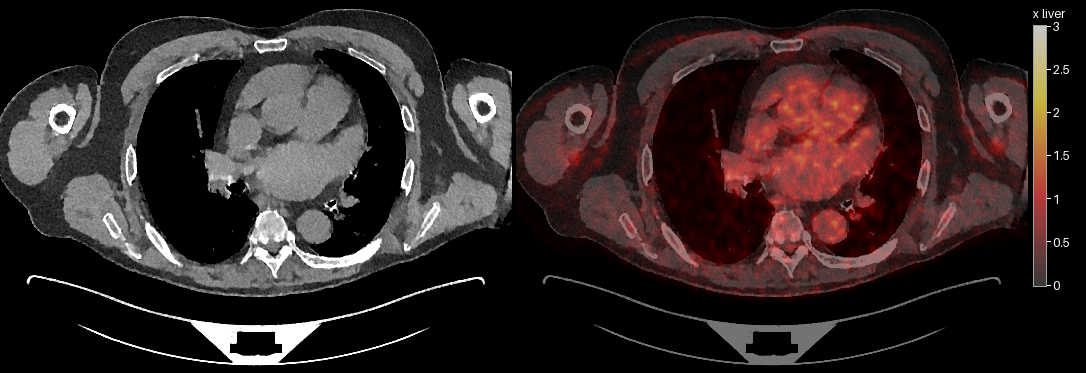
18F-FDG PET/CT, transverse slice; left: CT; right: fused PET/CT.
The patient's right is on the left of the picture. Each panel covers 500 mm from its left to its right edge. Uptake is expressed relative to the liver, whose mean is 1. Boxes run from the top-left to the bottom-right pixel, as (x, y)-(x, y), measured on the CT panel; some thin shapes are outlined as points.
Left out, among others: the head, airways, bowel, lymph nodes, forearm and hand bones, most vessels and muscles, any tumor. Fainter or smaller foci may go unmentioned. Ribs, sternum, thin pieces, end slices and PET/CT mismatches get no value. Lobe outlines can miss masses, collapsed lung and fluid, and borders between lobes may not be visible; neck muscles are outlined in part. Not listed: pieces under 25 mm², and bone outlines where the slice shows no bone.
The slice passes through the chest.
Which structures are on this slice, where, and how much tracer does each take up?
Structures:
Left lower lobe: (312, 190)-(395, 257); mean uptake 0.3 times the liver's
Right lower lobe: (152, 192)-(257, 263); mean uptake 0.2 times the liver's
Right middle lobe: (184, 115)-(217, 175)
Left upper lobe: (319, 49)-(406, 195); mean uptake 0.2 times the liver's
Right upper lobe: (136, 60)-(238, 212); mean uptake 0.2 times the liver's
Left atrium: (261, 150)-(327, 193); mean uptake 0.8 times the liver's
Aorta: (262, 95)-(301, 132) and (298, 210)-(331, 243); mean uptake 0.9 times the liver's
Pulmonary artery: (303, 76)-(347, 135) and (212, 165)-(248, 183); mean uptake 1.0 times the liver's
Left deep back muscles: (280, 261)-(319, 281); mean uptake 0.3 times the liver's
Right deep back muscles: (234, 261)-(270, 283); mean uptake 0.3 times the liver's
Left humerus: (470, 92)-(496, 122); mean uptake 0.2 times the liver's
Right humerus: (49, 103)-(76, 132); mean uptake 0.2 times the liver's
Left scapula: outline (434, 204) (440, 206) (440, 211) (433, 222) (409, 249) (405, 249) (405, 244) (407, 242) (409, 244) (418, 235)
Right scapula: outline (106, 213) (111, 213) (126, 243) (133, 252) (139, 253) (140, 258) (130, 255) (123, 241) (110, 234) (103, 220)
Sternum: (254, 38)-(286, 53)
Vertebrae (parts of two levels): (252, 210)-(290, 243) and (280, 245)-(290, 252) and (257, 247)-(267, 254) and (255, 251)-(291, 277)
Right ribs: (157, 61)-(190, 83) and (126, 144)-(136, 184) and outline (146, 222) (162, 238) (171, 257) (176, 259) (179, 264) (169, 260) (152, 243) (147, 235) and (236, 236)-(255, 266)
Left ribs: (354, 51)-(384, 72) and (401, 105)-(413, 130) and (401, 161)-(413, 195) and outline (292, 235) (302, 250) (324, 258) (354, 255) (377, 239) (380, 243) (364, 261) (322, 268) (302, 260) (288, 243)